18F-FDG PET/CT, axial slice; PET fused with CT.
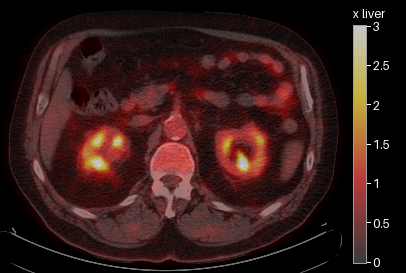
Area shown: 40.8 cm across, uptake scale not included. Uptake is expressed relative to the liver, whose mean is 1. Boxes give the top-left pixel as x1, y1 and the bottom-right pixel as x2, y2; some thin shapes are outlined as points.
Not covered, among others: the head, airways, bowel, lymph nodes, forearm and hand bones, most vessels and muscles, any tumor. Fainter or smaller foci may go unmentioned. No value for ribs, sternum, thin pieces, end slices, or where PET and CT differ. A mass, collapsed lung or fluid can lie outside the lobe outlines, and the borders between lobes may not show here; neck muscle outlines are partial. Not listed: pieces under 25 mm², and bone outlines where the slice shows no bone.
The slice passes through the abdomen.
The left kidney is at x1=214 y1=123 x2=266 y2=177, mean uptake 1.4 times the liver's. The right kidney is at x1=82 y1=127 x2=130 y2=170, mean uptake 1.7 times the liver's. Liver at x1=40 y1=70 x2=71 y2=168. Pancreas x1=137 y1=84 x2=163 y2=109: mean uptake 0.5 times the liver's. Spleen: x1=281 y1=142 x2=303 y2=179. Aorta, x1=163 y1=115 x2=186 y2=137, mean uptake 0.9 times the liver's. The inferior vena cava is at x1=132 y1=115 x2=151 y2=124. The left deep back muscles are at x1=177 y1=198 x2=244 y2=241, mean uptake 0.3 times the liver's. The right deep back muscles are at x1=100 y1=199 x2=162 y2=242, mean uptake 0.3 times the liver's. Vertebrae (parts of two levels) x1=150 y1=143 x2=193 y2=199 and x1=157 y1=187 x2=174 y2=217 and x1=174 y1=188 x2=184 y2=197: mean uptake 1.0 times the liver's. Right ribs at x1=37 y1=100 x2=45 y2=111 and x1=34 y1=160 x2=43 y2=180 and x1=120 y1=196 x2=135 y2=205 and x1=72 y1=208 x2=94 y2=218. The left ribs are at x1=307 y1=152 x2=313 y2=169 and x1=213 y1=202 x2=232 y2=210 and x1=261 y1=203 x2=280 y2=215.
Increased uptake in or close to the left kidney lies at x1=225 y1=141 x2=228 y2=147 and x1=237 y1=154 x2=247 y2=169; brightest of these: peak above 3 times the liver's mean, the top of the scale. On PET there is increased uptake at x1=89 y1=157 x2=105 y2=169, x1=93 y1=136 x2=102 y2=145 and x1=113 y1=137 x2=121 y2=145, in or next to the right kidney (brightest of these: peak above 3 times the liver's mean, the top of the scale).